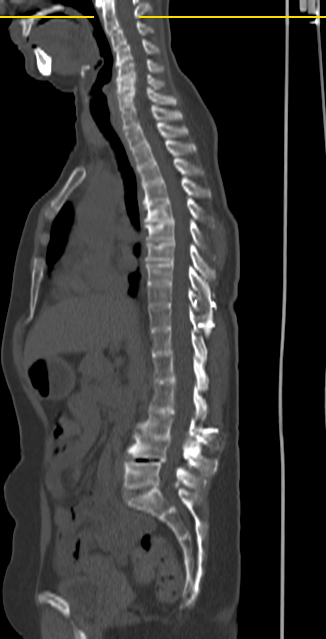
Sagittal CT along the spine; the yellow line, broken over the vertebra, marks the level of the next picture.
The slice is at C2.
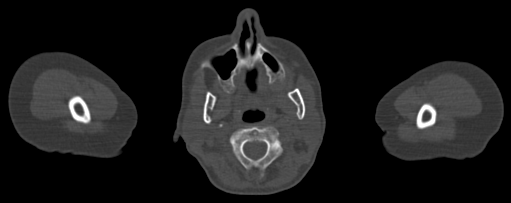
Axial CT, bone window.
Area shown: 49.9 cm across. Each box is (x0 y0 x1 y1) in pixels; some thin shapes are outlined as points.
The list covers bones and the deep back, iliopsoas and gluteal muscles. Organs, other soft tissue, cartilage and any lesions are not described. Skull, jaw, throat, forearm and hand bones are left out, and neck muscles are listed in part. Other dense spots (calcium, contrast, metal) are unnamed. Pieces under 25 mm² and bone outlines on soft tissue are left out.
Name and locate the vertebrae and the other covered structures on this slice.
| Structure | Location |
|---|---|
| C2 vertebra | (230 127 281 177) |
| left humerus | (416 103 436 129) |
| right humerus | (68 96 91 124) |